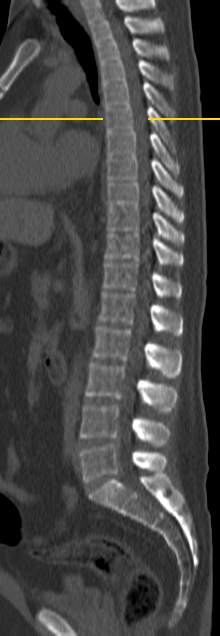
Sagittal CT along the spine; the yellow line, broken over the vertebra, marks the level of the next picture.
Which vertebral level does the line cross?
The slice is at T6.
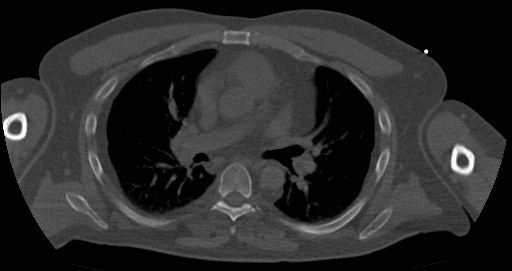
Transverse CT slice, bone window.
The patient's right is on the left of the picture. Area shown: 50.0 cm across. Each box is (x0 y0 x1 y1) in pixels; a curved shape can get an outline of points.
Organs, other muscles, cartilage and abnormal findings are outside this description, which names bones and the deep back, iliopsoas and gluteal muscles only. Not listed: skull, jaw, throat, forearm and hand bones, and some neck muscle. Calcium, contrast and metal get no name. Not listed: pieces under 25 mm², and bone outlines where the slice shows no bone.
[{"structure": "T6", "location": "(218 163 251 197) and (211 201 254 220)"}, {"structure": "left rib 3", "location": "(301 50 320 63)"}, {"structure": "left rib 4", "location": "(349 75 371 95)"}, {"structure": "left rib 5", "location": "(378 110 390 134)"}, {"structure": "left rib 6", "location": "(375 149 388 183)"}, {"structure": "left rib 7", "location": "outline 361,201 362,205 356,214 333,231 318,234 303,231 297,226 331,223 and (283 221 294 228)"}, {"structure": "right rib 3", "location": "(141 50 166 66)"}, {"structure": "right rib 4", "location": "(95 78 116 100)"}, {"structure": "right rib 5", "location": "(86 115 96 135)"}, {"structure": "right rib 6", "location": "(89 152 102 183)"}, {"structure": "right rib 7", "location": "(121 206 163 225)"}, {"structure": "sternum", "location": "(222 31 250 43)"}, {"structure": "left humerus", "location": "(450 143 474 176)"}, {"structure": "right humerus", "location": "(3 111 27 141)"}, {"structure": "left scapula", "location": "outline 389,207 391,212 387,220 371,234 365,238 360,238 359,235"}, {"structure": "right scapula", "location": "outline 68,192 80,195 106,227 99,225 86,213 73,208 66,199 65,195"}, {"structure": "left paraspinal muscles", "location": "(238 216 282 242)"}, {"structure": "right paraspinal muscles", "location": "(189 213 227 239)"}]